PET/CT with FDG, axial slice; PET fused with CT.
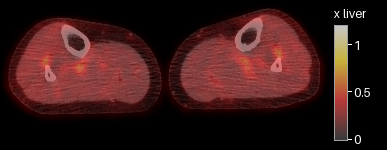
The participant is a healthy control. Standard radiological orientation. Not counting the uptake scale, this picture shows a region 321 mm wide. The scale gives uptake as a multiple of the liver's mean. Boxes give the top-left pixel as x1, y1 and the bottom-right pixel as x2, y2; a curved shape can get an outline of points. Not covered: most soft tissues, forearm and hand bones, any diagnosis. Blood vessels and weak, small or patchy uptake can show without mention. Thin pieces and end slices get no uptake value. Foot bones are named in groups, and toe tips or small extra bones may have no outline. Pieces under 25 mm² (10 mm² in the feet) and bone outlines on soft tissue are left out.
Lower legs.
On this slice:
- Left fibula: x1=271 y1=58 x2=281 y2=72
- Right fibula: x1=45 y1=65 x2=55 y2=81
- Left tibia: x1=235 y1=18 x2=262 y2=51; mean uptake 0.1 times the liver's
- Right tibia: x1=61 y1=24 x2=89 y2=57; mean uptake 0.1 times the liver's